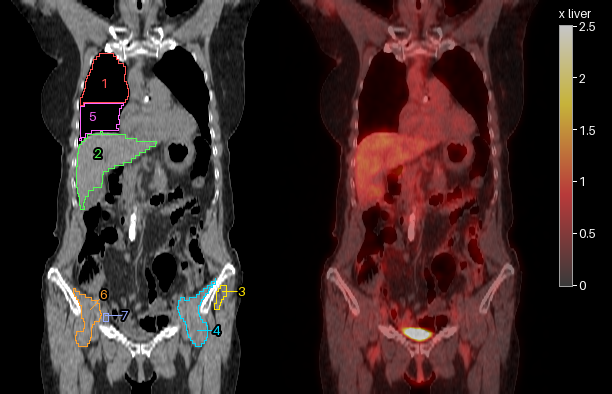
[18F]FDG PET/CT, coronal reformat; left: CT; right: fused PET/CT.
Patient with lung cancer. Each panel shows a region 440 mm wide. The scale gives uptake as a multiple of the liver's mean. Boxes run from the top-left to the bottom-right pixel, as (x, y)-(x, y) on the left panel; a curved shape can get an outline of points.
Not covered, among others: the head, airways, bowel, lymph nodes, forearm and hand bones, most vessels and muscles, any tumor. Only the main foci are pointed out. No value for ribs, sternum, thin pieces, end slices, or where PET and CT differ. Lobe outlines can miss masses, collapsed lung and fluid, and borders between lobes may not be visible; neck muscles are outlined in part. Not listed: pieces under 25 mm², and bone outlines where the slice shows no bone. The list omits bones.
The plane lies in the front part of the trunk.
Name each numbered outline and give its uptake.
1: right upper lobe, mean uptake 0.2 times the liver's
2: liver, mean uptake on this slice 1.0 times the whole liver's mean
3: left gluteus minimus
4: left iliopsoas, mean uptake 0.3 times the liver's
5: right middle lobe, mean uptake 0.2 times the liver's
6: right iliopsoas, mean uptake 0.4 times the liver's
7: right external iliac or femoral vein
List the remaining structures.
Urinary bladder: (121, 325)-(152, 340); peak above 2.5 times the liver's mean, the top of the scale
Gallbladder: (84, 184)-(105, 209); mean uptake 0.9 times the liver's
Left upper lobe: (154, 47)-(209, 140); mean uptake 0.2 times the liver's
Pancreas: (120, 169)-(135, 202) and (152, 169)-(166, 190); mean uptake 0.6 times the liver's
Stomach: (164, 141)-(195, 171); mean uptake 0.5 times the liver's
Myocardium: (157, 106)-(196, 140); mean uptake 0.5 times the liver's
Right atrium: (120, 100)-(140, 130); mean uptake 0.7 times the liver's
Left ventricle: (168, 113)-(191, 133); mean uptake 0.6 times the liver's
Right ventricle: (135, 113)-(167, 140); mean uptake 0.7 times the liver's
Aorta: (128, 56)-(149, 112) and (129, 213)-(135, 237)
Left external iliac or femoral artery: (173, 306)-(176, 315)
Right external iliac artery: (102, 306)-(105, 312)
Left external iliac or femoral vein: (172, 313)-(177, 324)
Junction of the right ventricular outflow tract and the main pulmonary artery: (147, 78)-(170, 108); mean uptake 0.7 times the liver's
Right gluteus minimus: (55, 285)-(64, 309)